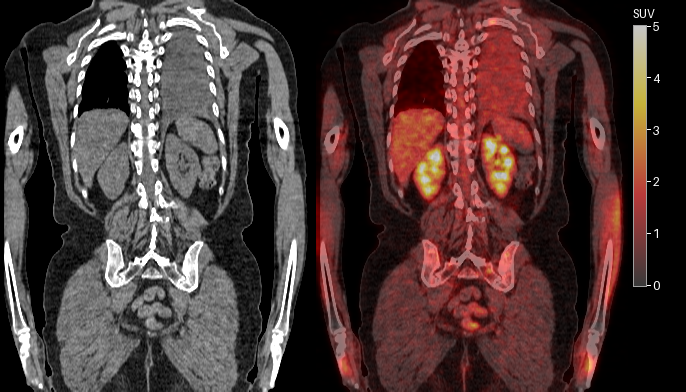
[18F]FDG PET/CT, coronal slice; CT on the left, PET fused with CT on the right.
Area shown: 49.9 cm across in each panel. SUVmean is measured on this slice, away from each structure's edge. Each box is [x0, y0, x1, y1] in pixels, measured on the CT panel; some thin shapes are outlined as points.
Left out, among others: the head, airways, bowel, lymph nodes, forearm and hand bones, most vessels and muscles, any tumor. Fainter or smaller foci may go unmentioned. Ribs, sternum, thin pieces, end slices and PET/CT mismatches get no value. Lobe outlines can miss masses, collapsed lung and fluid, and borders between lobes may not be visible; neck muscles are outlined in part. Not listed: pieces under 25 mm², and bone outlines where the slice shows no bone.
The plane lies in the back part of the trunk.
Outlined structures:
Left kidney: [165, 135, 199, 196]; mean SUV 3.4
Right kidney: [97, 143, 128, 198]; mean SUV 3.6
Liver: [75, 111, 128, 185]; mean SUV 2.1
Lower lobe of the right lung: [77, 43, 128, 115]; mean SUV 0.7
Spleen: [175, 118, 217, 153]; mean SUV 1.5
Left paraspinal muscles: [158, 210, 194, 248] and [148, 9, 164, 38]; mean SUV 0.8
Right paraspinal muscles: [108, 206, 149, 254] and [126, 13, 142, 46]; mean SUV 0.8
Left gluteus maximus: [164, 264, 234, 391]; mean SUV 0.6
Right gluteus maximus: [59, 259, 130, 391]; mean SUV 0.6
Left gluteus medius: [199, 246, 213, 271]; mean SUV 0.8
Right gluteus medius: [97, 244, 106, 262]
Left iliac bone: [180, 240, 201, 292]; mean SUV 1.6
Right iliac bone: [105, 240, 123, 286]; mean SUV 1.4
Sacrum: outline 148,251 153,251 159,257 168,259 169,263 173,261 176,271 182,276 181,280 178,281 178,288 151,256 128,282 121,284 121,272 129,267 129,263 134,262 135,257 139,259 140,263 and [141, 268, 161, 278]; mean SUV 1.4
Left humerus: [274, 118, 288, 149]; mean SUV 0.7
Right humerus: [9, 126, 22, 153]; mean SUV 0.7
Left scapula: outline 188,8 202,9 201,20 210,19 210,23 214,24 213,27 220,38 220,42 228,53 226,57 221,57 220,55 219,39 216,37 213,28 206,23 201,25 196,16 191,16; mean SUV 1.0
Right scapula: outline 96,19 98,21 96,27 81,39 72,63 67,63 68,54 74,52 75,47 78,46 81,36 84,36 88,30 93,27 96,23
Vertebrae (parts of 15 levels): [143, 19, 146, 27] and [159, 23, 163, 29] and [143, 30, 147, 40] and [127, 34, 132, 40] and [155, 36, 162, 44] and [139, 41, 152, 50] and [127, 49, 157, 63] and [146, 62, 154, 72] and [131, 64, 140, 76] and [133, 75, 140, 85] and [147, 75, 152, 85] and [136, 90, 140, 100] and [148, 92, 152, 100] and [136, 107, 140, 117] and [149, 109, 153, 117] and [135, 124, 140, 138] and [148, 124, 154, 138] and [133, 141, 142, 155] and [148, 141, 156, 153] and [151, 159, 156, 170] and [135, 161, 140, 173] and [155, 180, 161, 192] and [136, 182, 146, 207] and [158, 195, 167, 205] and [138, 197, 143, 207] and [169, 201, 178, 207] and [150, 208, 159, 220] and [152, 225, 156, 239] and [149, 238, 154, 248]; mean SUV 1.2
Right ribs: [99, 24, 114, 33] and outline 115,32 125,34 125,37 108,38 88,50 94,39 105,38 and [120, 45, 128, 53] and [82, 56, 90, 65] and [126, 58, 131, 68] and [77, 71, 83, 82] and [128, 71, 132, 82] and [77, 86, 81, 95] and [129, 88, 134, 98] and [130, 103, 134, 112] and [74, 105, 76, 117] and [131, 124, 133, 130] and [71, 133, 73, 145] and [73, 159, 76, 170] and [82, 189, 86, 196]
Left ribs: [167, 19, 199, 31] and [163, 32, 170, 40] and [197, 36, 206, 46] and [158, 47, 163, 53] and [204, 53, 211, 63] and [155, 60, 160, 68] and [207, 66, 213, 78] and [154, 73, 159, 82] and [209, 83, 215, 95] and [153, 88, 157, 97] and [213, 103, 217, 115] and [154, 103, 158, 112] and [155, 124, 157, 128] and [218, 129, 223, 142] and [222, 156, 225, 168] and [218, 186, 222, 192]
On PET there is increased uptake at [169, 141, 179, 155], [177, 173, 190, 179] and [188, 158, 195, 166], in or next to the left kidney (highest among them: peak above the display maximum of SUV 5). Increased uptake in or close to the right kidney lies at [102, 163, 113, 183], [109, 188, 115, 192] and [113, 150, 123, 162]; brightest of these: peak above the display maximum of SUV 5.